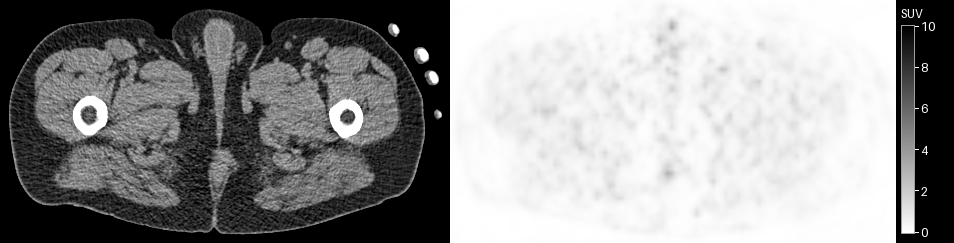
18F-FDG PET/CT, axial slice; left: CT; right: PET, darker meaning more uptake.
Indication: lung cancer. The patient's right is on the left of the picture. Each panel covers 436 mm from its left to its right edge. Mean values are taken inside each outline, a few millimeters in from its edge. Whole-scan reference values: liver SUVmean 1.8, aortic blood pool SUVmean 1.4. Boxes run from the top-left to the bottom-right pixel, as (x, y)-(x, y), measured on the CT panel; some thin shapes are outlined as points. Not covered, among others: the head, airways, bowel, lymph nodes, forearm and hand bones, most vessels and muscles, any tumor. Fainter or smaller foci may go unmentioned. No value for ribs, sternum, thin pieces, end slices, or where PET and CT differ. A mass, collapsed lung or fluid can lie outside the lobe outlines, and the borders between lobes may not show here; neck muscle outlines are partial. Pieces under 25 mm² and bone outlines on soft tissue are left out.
Level of the upper thighs, below the pelvic bones.
Anatomy and uptake:
Left gluteus maximus: (261, 150)-(367, 208); mean SUV 0.6
Right gluteus maximus: (64, 150)-(172, 203); mean SUV 0.6
Left femur: (329, 99)-(362, 138); mean SUV 0.8
Right femur: (73, 96)-(107, 135); mean SUV 0.9